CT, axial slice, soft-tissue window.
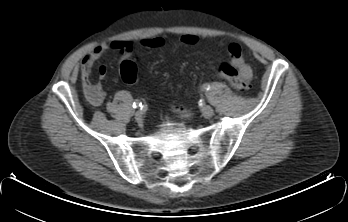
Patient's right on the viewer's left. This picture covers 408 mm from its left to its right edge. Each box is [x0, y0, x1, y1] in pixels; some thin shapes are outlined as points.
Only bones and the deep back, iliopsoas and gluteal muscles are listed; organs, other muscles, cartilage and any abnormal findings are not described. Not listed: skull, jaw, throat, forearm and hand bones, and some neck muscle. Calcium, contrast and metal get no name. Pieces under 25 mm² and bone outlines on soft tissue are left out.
Pelvic level.
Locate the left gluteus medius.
Outline 289,77 295,82 298,96 294,123 285,132 263,142 250,153 240,155 239,149 244,138 271,112 285,80.
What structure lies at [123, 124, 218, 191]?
Sacrum.
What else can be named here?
Right paraspinal muscles: [152, 185, 173, 196]
Left paraspinal muscles: [193, 185, 202, 192]
Left iliac bone: outline 279,59 287,67 279,76 269,100 246,126 227,162 218,167 213,154 213,143 223,119 242,117 261,102 267,91 274,62
Left gluteus maximus: outline 280,142 288,142 290,145 290,149 281,159 228,187 215,189 214,182 219,176
Right gluteus medius: [42, 100, 109, 164]
Left gluteus minimus: outline 277,89 277,97 270,112 259,121 254,122 267,106
Right gluteus maximus: outline 67,155 77,156 105,169 140,189 146,196 133,196 84,176 66,163
Right iliopsoas muscle: [89, 92, 133, 134] and [75, 102, 81, 115]
Right iliac bone: outline 61,81 68,85 74,109 87,126 107,136 123,136 122,144 136,165 136,183 129,182 119,173 105,146 77,122 53,91 53,86
Left iliopsoas muscle: [206, 71, 269, 116]